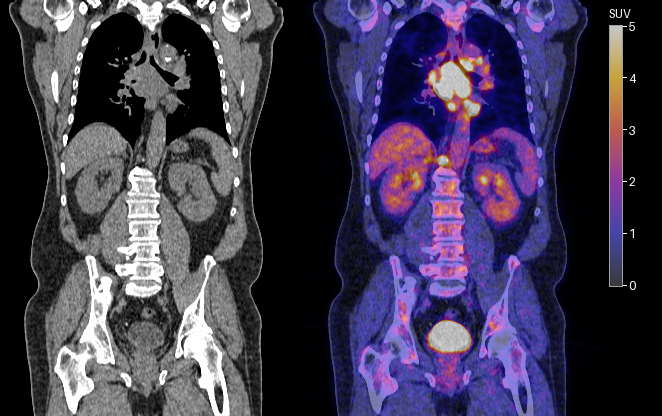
PET/CT with FDG, coronal view; CT on the left, PET fused with CT on the right.
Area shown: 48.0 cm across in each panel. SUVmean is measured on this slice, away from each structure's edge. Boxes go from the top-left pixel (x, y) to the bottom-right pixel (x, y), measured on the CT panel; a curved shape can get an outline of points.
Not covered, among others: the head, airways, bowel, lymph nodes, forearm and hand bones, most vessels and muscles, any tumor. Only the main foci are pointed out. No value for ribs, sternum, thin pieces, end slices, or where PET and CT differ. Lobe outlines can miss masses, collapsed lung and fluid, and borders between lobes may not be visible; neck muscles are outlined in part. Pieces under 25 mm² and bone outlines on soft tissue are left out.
The plane lies in the back part of the trunk.
Left adrenal gland: (170, 156) to (174, 160). The right adrenal gland is at (119, 152) to (124, 155). The urinary bladder is at (126, 322) to (163, 348), peak over SUV 5, where the scale ends. Left kidney, (168, 163) to (215, 220), SUVmean about 2.6, similar to the liver. Right kidney, (75, 157) to (123, 213), SUVmean about 2.5, similar to the liver. Liver (65, 124) to (126, 179): SUVmean about 2.6. The left lower lobe is at (166, 94) to (226, 143), SUVmean about 0.7, well below the liver. Right lower lobe (68, 77) to (144, 145): SUVmean about 0.6, well below the liver. Left upper lobe (163, 15) to (222, 113): SUVmean about 0.6, well below the liver. Right upper lobe (79, 13) to (142, 83): SUVmean about 0.6, well below the liver. Spleen, outline (199, 127) (207, 129) (220, 137) (228, 148) (233, 165) (233, 175) (228, 194) (220, 194) (211, 181) (211, 172) (217, 172) (219, 169) (213, 158) (210, 142) (197, 136) (188, 136) (192, 129) (198, 129), SUVmean about 1.8, below the liver. Stomach, (171, 139) to (188, 153), SUVmean about 2.2, below the liver. Aorta (145, 112) to (165, 168) and (159, 45) to (175, 59): SUVmean about 1.9, below the liver. The portal and splenic vein is at (196, 159) to (207, 166). Pulmonary artery (169, 62) to (183, 74): SUVmean about 2.2, below the liver. The left gluteus medius is at (210, 268) to (238, 340), SUVmean about 1.0. Right gluteus medius, (49, 260) to (86, 351), SUVmean about 0.9. Left gluteus minimus, outline (206, 294) (210, 296) (210, 312) (224, 337) (223, 342) (208, 327) (204, 314) (204, 298), SUVmean about 0.8. Right gluteus minimus outline (87, 304) (88, 318) (83, 331) (76, 342) (70, 346) (65, 346) (75, 333): SUVmean about 0.7. Left iliopsoas, (159, 197) to (203, 308), SUVmean about 0.9. The right psoas is at (102, 191) to (126, 261), SUVmean about 0.8. The right iliopsoas is at (98, 266) to (102, 274). Left ilium and acetabulum, outline (207, 255) (210, 255) (215, 263) (210, 270) (204, 287) (203, 319) (212, 333) (192, 334) (184, 342) (182, 340) (180, 343) (182, 353) (179, 357) (176, 357) (178, 332) (180, 331) (183, 315) (185, 309) (194, 301) (203, 284), SUVmean about 1.6. Left inferior pubic (ischiopubic) ramus at (159, 369) to (165, 383). The right ilium and acetabulum are at (81, 255) to (114, 363), SUVmean about 1.6. The right inferior pubic (ischiopubic) ramus and ischium are at (121, 373) to (130, 385). Sacrum, (126, 283) to (158, 295) and (105, 277) to (110, 297), SUVmean about 1.6. Left clavicle at (197, 0) to (208, 6). The right clavicle is at (87, 0) to (99, 6). The left femur is at (184, 332) to (228, 415), SUVmean about 1.0. Right femur (54, 341) to (98, 411): SUVmean about 1.3. Left humerus (222, 0) to (249, 20): SUVmean about 0.7. Right humerus, (43, 0) to (72, 20), SUVmean about 0.7. Left scapula (222, 15) to (239, 31) and (209, 2) to (215, 12) and (241, 82) to (243, 93): SUVmean about 1.7. Right scapula (55, 11) to (73, 31) and (51, 71) to (57, 100) and (79, 2) to (86, 14): SUVmean about 1.4. Vertebrae (parts of 8 levels), (125, 0) to (160, 16) and (143, 17) to (158, 27) and (136, 169) to (151, 173) and (129, 176) to (155, 196) and (127, 199) to (155, 216) and (129, 221) to (157, 239) and (119, 242) to (158, 259) and (115, 262) to (162, 282), SUVmean about 2.3. Right ribs: (117, 0) to (125, 8) and (90, 22) to (99, 29) and (82, 39) to (86, 46) and (77, 52) to (81, 61) and (74, 67) to (79, 74) and (73, 81) to (76, 89) and (71, 96) to (75, 106) and (68, 114) to (72, 125) and (63, 135) to (66, 145) and (60, 163) to (64, 173) and (61, 195) to (64, 205). Left ribs: (167, 2) to (189, 14) and (201, 24) to (209, 31) and (213, 41) to (218, 48) and (218, 56) to (222, 63) and (220, 71) to (224, 78) and (222, 86) to (226, 95) and (223, 103) to (228, 111) and (227, 124) to (230, 134) and (233, 148) to (237, 156) and (234, 178) to (238, 186) and (230, 208) to (235, 214).
Increased uptake in or close to the left kidney lies at (177, 176) to (182, 183) and (193, 178) to (196, 185); highest among them: peak over SUV 5, where the scale ends. Increased uptake in or close to the right kidney lies at (107, 172) to (115, 185); peak SUV 4.9 in this picture.
Increased uptake in the chest, near the midline, next to the right lower lobe covers (124, 58) to (175, 117) (peak over SUV 5, where the scale ends). A focus of increased uptake lies in the chest, left of the midline, next to the pulmonary artery and the aorta, at (172, 58) to (177, 63); peak over SUV 5, where the scale ends. A focus of increased uptake lies in the chest, left of the midline, next to the left upper lobe, at (181, 84) to (185, 87); peak SUV 3.7 in this picture.
Further areas of uptake in the abdomen or pelvis: (133, 156) to (144, 166); peak over SUV 5, where the scale ends.